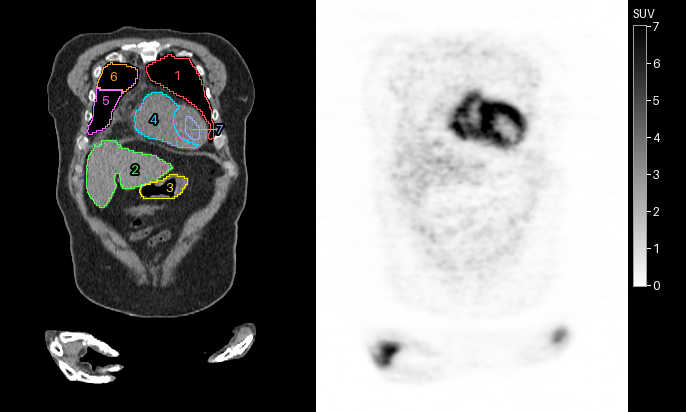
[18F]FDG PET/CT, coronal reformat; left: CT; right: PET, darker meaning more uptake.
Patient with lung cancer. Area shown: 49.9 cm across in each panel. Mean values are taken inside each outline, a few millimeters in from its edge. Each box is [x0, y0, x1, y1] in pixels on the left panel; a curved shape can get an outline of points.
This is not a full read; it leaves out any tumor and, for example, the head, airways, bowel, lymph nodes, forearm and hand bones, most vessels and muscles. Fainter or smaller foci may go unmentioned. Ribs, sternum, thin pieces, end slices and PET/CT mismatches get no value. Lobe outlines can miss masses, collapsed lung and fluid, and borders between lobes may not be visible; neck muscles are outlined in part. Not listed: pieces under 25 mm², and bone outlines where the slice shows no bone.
The plane lies in the front part of the trunk.
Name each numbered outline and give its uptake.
1: left upper lobe, SUVmean 0.6, below the liver
2: liver, SUVmean 1.4
3: stomach, SUVmean 0.4, well below the liver
4: right ventricle, SUVmean 5.5, well above the liver
5: right middle lobe, SUVmean 0.6, below the liver
6: right upper lobe, SUVmean 0.5, well below the liver
7: left ventricle
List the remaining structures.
Myocardium: [174, 107, 205, 143]; SUVmean 6.3, well above the liver
Sternum: [138, 41, 157, 61]
Right ribs: [106, 52, 117, 61] and [94, 67, 99, 76] and [89, 90, 93, 100] and [84, 112, 91, 119] and [77, 137, 84, 147]
Left ribs: [179, 51, 191, 57] and [197, 66, 203, 74] and [206, 88, 210, 98] and [212, 110, 217, 119]
Focal uptake in or next to an elbow, forearm or hand, at [64, 343, 81, 364]: peak SUV 6.7 in this picture.